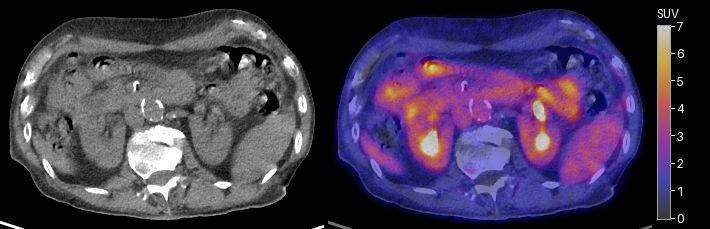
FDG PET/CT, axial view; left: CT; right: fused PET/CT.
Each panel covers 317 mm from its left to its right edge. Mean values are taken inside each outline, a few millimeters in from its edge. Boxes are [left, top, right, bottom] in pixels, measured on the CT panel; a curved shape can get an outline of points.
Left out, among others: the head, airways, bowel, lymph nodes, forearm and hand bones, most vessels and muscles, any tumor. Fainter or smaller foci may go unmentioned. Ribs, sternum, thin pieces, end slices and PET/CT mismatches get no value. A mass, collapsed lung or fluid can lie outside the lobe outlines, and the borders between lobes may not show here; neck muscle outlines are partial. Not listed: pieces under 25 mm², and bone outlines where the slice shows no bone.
Abdomen.
The left kidney is at [191, 122, 231, 159], mean SUV 5.9. Right kidney [80, 117, 124, 167]: mean SUV 6.8. The liver is at outline 35,140 39,140 58,156 67,159 73,170 68,173 55,169 48,159 38,152, mean SUV 3.1. The pancreas is at [235, 102, 247, 115]. Spleen [231, 113, 295, 176]: mean SUV 3.1. Aorta [142, 96, 164, 119]: mean SUV 2.9. IVC [125, 108, 142, 125]: mean SUV 3.1. Left paraspinal muscles [171, 181, 249, 209]: mean SUV 1.3. Right paraspinal muscles [106, 194, 163, 213]: mean SUV 1.2. Left psoas muscle at [186, 153, 195, 166]. Right psoas muscle: [121, 163, 134, 182]. The vertebrae (parts of two levels) are at [134, 126, 182, 143] and [129, 150, 179, 178] and [147, 178, 176, 198], mean SUV 1.7. Right ribs at [21, 99, 30, 114] and [24, 123, 30, 140] and [43, 159, 53, 176] and [87, 188, 105, 193]. Left ribs at [285, 58, 297, 73] and [299, 96, 306, 111] and [295, 133, 301, 151] and [262, 169, 275, 182] and [215, 182, 230, 187].
On PET there is increased uptake at [207, 130, 221, 151], in or next to the left kidney (peak above the display maximum of SUV 7). Increased uptake in or close to the right kidney lies at [81, 108, 86, 115] and [92, 129, 111, 156]; brightest of these: peak above the display maximum of SUV 7.
There is increased uptake outside the named organs at [98, 64, 111, 72] (SUV up to 6.0 here). Uptake is also increased at [205, 100, 217, 121] and [213, 90, 221, 97] (brightest of these: peak above the display maximum of SUV 7).